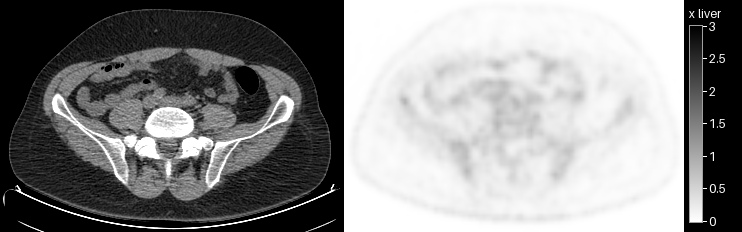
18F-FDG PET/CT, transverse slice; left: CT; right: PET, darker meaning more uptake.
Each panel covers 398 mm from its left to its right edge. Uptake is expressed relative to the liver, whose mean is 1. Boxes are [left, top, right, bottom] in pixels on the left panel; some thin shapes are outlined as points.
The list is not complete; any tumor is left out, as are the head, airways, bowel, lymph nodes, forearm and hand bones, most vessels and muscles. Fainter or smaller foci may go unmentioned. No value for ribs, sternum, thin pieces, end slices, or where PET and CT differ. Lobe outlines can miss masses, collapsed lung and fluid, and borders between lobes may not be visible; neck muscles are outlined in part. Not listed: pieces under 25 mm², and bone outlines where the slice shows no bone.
Pelvis.
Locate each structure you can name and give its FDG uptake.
The left iliac artery is at [183, 94, 196, 105]. Right iliac artery at [154, 88, 165, 98]. Left iliac vein: [160, 96, 184, 106]. Right common iliac vein at [143, 96, 156, 108]. Left deep back muscles, [174, 163, 203, 198], mean uptake 0.2 times the liver's. The right deep back muscles are at [130, 158, 163, 195], mean uptake 0.2 times the liver's. Left gluteus medius [225, 123, 287, 173]: mean uptake 0.2 times the liver's. Right gluteus medius outline 57,118 90,139 104,155 108,167 103,169 77,153 57,129: mean uptake 0.3 times the liver's. Left iliopsoas [201, 104, 272, 139]: mean uptake 0.3 times the liver's. Right psoas [110, 99, 142, 129]: mean uptake 0.3 times the liver's. Right iliacus at outline 74,112 87,119 99,122 112,133 105,134 87,127 76,118. The left ilium is at outline 282,96 293,102 287,119 241,140 227,156 218,180 209,187 206,172 216,143 246,137 258,131, mean uptake 0.6 times the liver's. Right ilium, outline 56,94 60,95 70,113 83,126 121,141 127,166 125,183 115,175 103,149 76,125 54,111 52,101, mean uptake 0.7 times the liver's. The sacrum is at [185, 137, 212, 149] and [124, 136, 152, 147]. Vertebra, [146, 107, 192, 136] and [140, 146, 158, 158] and [182, 147, 195, 157] and [166, 163, 170, 174], mean uptake 0.6 times the liver's.